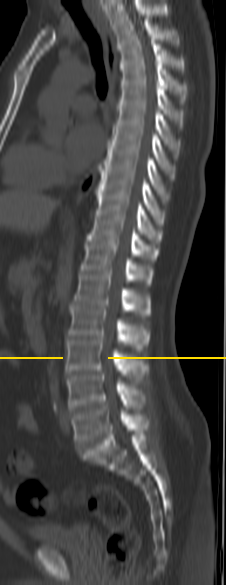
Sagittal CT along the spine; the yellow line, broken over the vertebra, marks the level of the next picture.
The line crosses the L3 vertebral body.
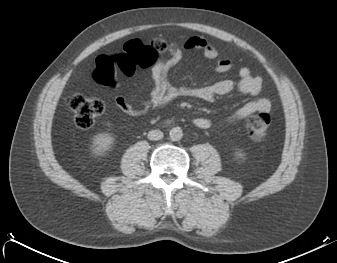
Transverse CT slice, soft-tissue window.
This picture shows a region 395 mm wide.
Cross-sectional areas at the third lumbar vertebra:
Subcutaneous fat: 271 cm²
Skeletal muscle: 186 cm², mean density 23 HU
Visceral fat: 260 cm²